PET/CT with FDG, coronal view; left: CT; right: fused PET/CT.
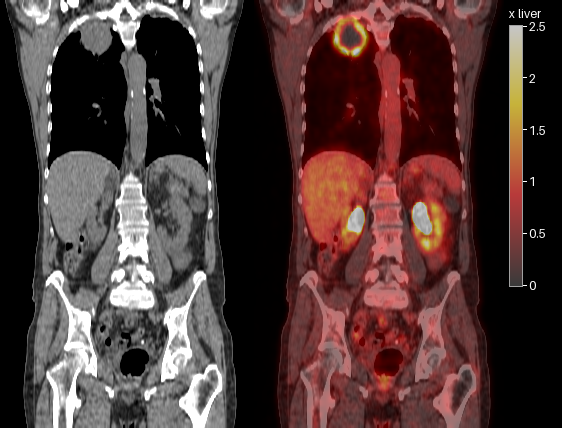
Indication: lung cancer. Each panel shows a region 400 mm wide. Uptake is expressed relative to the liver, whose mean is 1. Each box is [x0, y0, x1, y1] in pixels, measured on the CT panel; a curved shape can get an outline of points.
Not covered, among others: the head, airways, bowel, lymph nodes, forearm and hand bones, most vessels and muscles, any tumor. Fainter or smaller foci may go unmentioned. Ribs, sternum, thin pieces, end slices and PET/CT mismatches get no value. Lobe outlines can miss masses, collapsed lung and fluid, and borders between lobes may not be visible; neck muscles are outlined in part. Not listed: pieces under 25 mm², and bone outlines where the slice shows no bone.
The plane lies in the middle of the trunk.
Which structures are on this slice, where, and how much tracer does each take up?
Anatomy and uptake:
Left adrenal: [149, 172, 157, 183]
Right adrenal: [111, 169, 113, 174]
Left kidney: [161, 197, 191, 252]; about 1.5 x liver
Right kidney: [87, 206, 105, 243] and [105, 194, 112, 202]
Liver: [48, 150, 112, 240]; here 1.1 times the whole liver's mean
Lower lobe of the left lung: [145, 87, 206, 168] and [147, 84, 148, 96]; about 0.3 x liver
Lower lobe of the right lung: [48, 69, 126, 168]; about 0.3 x liver
Middle lobe of the right lung: [51, 94, 82, 102]
Upper lobe of the left lung: [136, 16, 199, 96]; about 0.3 x liver
Upper lobe of the right lung: [51, 31, 124, 96]; about 0.3 x liver
Pancreas: [168, 184, 187, 196]; about 0.8 x liver
Spleen: [157, 156, 206, 193]; about 0.7 x liver
Stomach with its contents: [153, 162, 164, 174]
Aorta: [128, 53, 147, 161]; about 0.7 x liver
Pulmonary artery: [151, 78, 160, 96]
Left paraspinal muscles: [133, 0, 138, 2]
Right paraspinal muscles: [101, 0, 113, 5]
Left gluteus medius: [194, 281, 220, 361]; about 0.3 x liver
Right gluteus medius: [34, 287, 57, 368]; about 0.3 x liver
Left gluteus minimus: outline 189,312 191,312 193,319 196,340 204,353 204,361 199,361 191,346 186,327
Right gluteus minimus: [48, 306, 69, 361]; about 0.4 x liver
Left psoas muscle: [149, 216, 170, 280]; about 0.2 x liver
Left iliacus muscle: [171, 284, 190, 305]
Right psoas muscle: [91, 219, 116, 283]; about 0.3 x liver
Right iliopsoas muscle: [64, 284, 95, 308]; about 0.3 x liver
Left iliac bone and acetabulum: outline 196,272 204,272 205,280 202,280 199,284 198,290 187,309 185,327 191,355 185,361 183,358 180,359 177,374 174,377 165,377 164,380 161,380 163,356 169,343 169,328 166,319 172,309 179,309 190,299 195,286 194,275; about 0.4 x liver
Left ischiopubic ramus and ischium: [144, 387, 155, 399]
Right iliac bone and acetabulum: outline 53,272 61,272 63,278 62,290 71,305 76,306 81,312 88,312 90,319 89,340 96,359 96,374 91,374 90,371 87,371 89,359 86,355 65,349 68,340 69,316 59,291 56,290 53,283 46,283; about 0.5 x liver
Right ischiopubic ramus and ischium: [106, 387, 113, 396]
Sacrum: [110, 287, 153, 308]; about 0.6 x liver
Left clavicle: [169, 0, 173, 2]
Right clavicle: [67, 0, 77, 5]
Left femur: [180, 366, 221, 427] and [175, 356, 188, 368]; about 0.3 x liver
Right femur: [47, 350, 88, 427]; about 0.4 x liver
Left humerus: [199, 0, 226, 15]; about 0.1 x liver
Right humerus: [22, 0, 50, 18]; about 0.2 x liver
Left scapula: [200, 9, 212, 18] and [183, 0, 189, 8]
Right scapula: [36, 16, 48, 24] and [60, 0, 67, 11]
Vertebrae (parts of 10 levels): [114, 0, 132, 11] and [128, 3, 149, 18] and [103, 9, 123, 27] and [129, 22, 135, 24] and [120, 25, 135, 43] and [125, 44, 132, 46] and [122, 175, 139, 183] and [118, 184, 144, 205] and [117, 206, 147, 224] and [117, 225, 149, 246] and [119, 247, 147, 261] and [136, 266, 143, 268] and [111, 269, 124, 280] and [121, 269, 154, 286]; about 0.7 x liver
Right ribs: [98, 12, 105, 18] and [69, 16, 85, 33] and [54, 47, 57, 55] and [48, 66, 51, 74] and [46, 84, 50, 93] and [48, 103, 51, 115] and [48, 122, 50, 133] and [47, 144, 49, 155] and [45, 169, 47, 177] and [44, 194, 47, 202] and [51, 228, 53, 233]
Left ribs: outline 152,3 158,3 159,6 166,6 167,9 172,9 174,15 177,16 177,18 174,18 173,15 167,15 166,11 157,11 156,8 149,8 and [137, 22, 138, 27] and [189, 28, 195, 36] and [197, 44, 201, 55] and [199, 62, 202, 71] and [200, 81, 203, 93] and [200, 103, 203, 115] and [202, 128, 205, 140] and [206, 153, 209, 161] and [208, 181, 210, 190] and [208, 209, 212, 218]
Increased uptake in or close to the left kidney lies at [158, 203, 177, 233] and [169, 241, 174, 246]; highest among them: peak above the display maximum of 2.5 x liver. Increased uptake in or close to the right kidney lies at [93, 206, 110, 233]; peak above the display maximum of 2.5 x liver.
Increased uptake in the chest, right of the midline, next to the upper lobe of the right lung covers [79, 19, 113, 55] (peak above the display maximum of 2.5 x liver).